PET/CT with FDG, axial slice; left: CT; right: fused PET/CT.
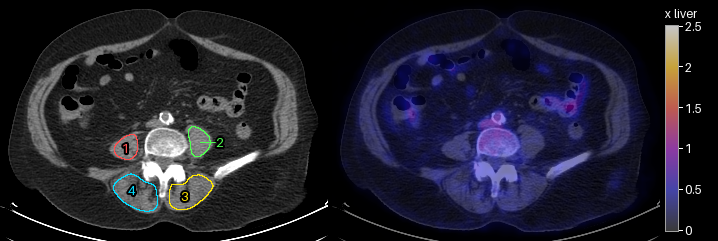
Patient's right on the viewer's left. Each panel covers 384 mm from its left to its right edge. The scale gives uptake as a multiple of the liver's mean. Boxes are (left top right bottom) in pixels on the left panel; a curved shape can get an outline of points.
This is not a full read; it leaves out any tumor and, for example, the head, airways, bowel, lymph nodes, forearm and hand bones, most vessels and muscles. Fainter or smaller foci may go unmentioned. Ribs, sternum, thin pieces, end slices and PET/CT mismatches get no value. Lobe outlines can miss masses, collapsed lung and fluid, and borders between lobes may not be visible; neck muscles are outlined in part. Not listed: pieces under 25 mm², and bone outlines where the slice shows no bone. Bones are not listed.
Lower abdomen, at the iliac crests.
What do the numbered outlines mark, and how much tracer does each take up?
1: right psoas, mean uptake 0.3 times the liver's
2: left psoas, mean uptake 0.3 times the liver's
3: left deep back muscles, mean uptake 0.3 times the liver's
4: right deep back muscles, mean uptake 0.3 times the liver's